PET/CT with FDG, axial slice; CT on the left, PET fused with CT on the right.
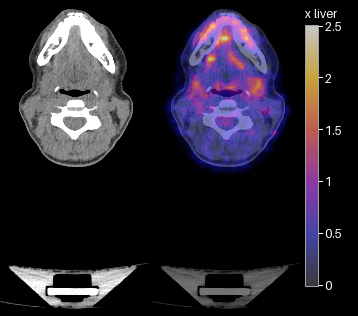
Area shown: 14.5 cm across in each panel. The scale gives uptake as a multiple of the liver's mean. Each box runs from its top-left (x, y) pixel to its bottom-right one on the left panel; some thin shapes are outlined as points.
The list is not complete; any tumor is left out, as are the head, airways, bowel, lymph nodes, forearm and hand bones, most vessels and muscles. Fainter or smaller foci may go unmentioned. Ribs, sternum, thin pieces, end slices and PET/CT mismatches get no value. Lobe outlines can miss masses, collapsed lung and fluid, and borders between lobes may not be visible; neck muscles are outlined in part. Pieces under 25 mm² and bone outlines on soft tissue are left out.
Level of the middle cervical spine.
Anatomy and uptake:
- Cervical vertebrae (parts of two levels): (67, 100) to (83, 106) and outline (62, 107) (66, 107) (68, 112) (87, 109) (90, 117) (98, 118) (99, 125) (84, 129) (78, 136) (71, 137) (61, 126) (51, 122) (53, 114) (62, 113)
A focus of increased uptake lies at the level of the middle of the neck, over 4 cm in front of the spine, near the midline, at (64, 31) to (78, 46); peak over 2.5 x liver, where the scale ends. There is a focus of increased uptake at the level of the middle of the neck, over 4 cm in front of the spine (peak uptake 2.3 times the liver's mean), at (55, 55) to (63, 63). Focal uptake at the level of the middle of the neck, left of the midline, in front of the spine, at (98, 79) to (109, 93): peak uptake 1.8 times the liver's mean. There is a focus of increased uptake at the level of the middle of the neck, near the midline, in front of the spine (peak uptake 1.7 times the liver's mean), at (78, 54) to (91, 68). Focal uptake at the level of the middle of the neck, right of the midline, in front of the spine, at (42, 82) to (46, 87): peak uptake 1.6 times the liver's mean.